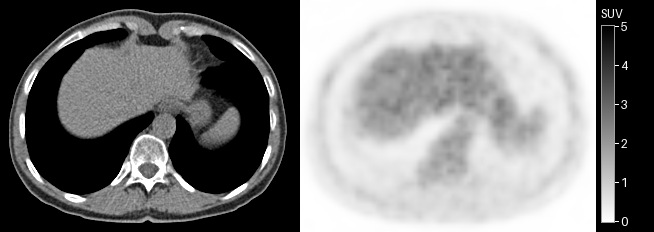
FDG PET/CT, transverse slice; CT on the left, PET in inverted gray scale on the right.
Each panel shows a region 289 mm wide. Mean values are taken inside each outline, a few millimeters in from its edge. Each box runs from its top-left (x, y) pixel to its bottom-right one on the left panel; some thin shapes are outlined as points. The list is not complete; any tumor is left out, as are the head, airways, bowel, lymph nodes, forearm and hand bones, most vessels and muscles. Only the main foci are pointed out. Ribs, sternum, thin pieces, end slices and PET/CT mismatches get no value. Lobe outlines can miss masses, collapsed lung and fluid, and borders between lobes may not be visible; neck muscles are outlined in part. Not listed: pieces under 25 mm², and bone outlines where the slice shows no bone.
Level of the lung bases and upper abdomen.
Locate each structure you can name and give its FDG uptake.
Anatomy and uptake:
- Liver: (59, 45) to (190, 137); SUVmean 2.0
- Left lower lobe: (170, 58) to (269, 192); SUVmean 0.5, well below the liver
- Right lower lobe: outline (65, 47) (83, 50) (59, 79) (55, 109) (61, 127) (46, 135) (50, 143) (110, 143) (114, 139) (111, 131) (152, 114) (152, 120) (130, 141) (115, 177) (100, 189) (83, 194) (60, 189) (36, 169) (25, 132) (28, 96) (37, 74) (54, 54); SUVmean 0.5, well below the liver
- Right middle lobe: (68, 30) to (126, 49)
- Left upper lobe: (204, 36) to (244, 63)
- Spleen: (202, 108) to (237, 141); SUVmean 1.7, similar to the liver
- Stomach: (188, 102) to (209, 123)
- Aorta: (151, 114) to (175, 138); SUVmean 1.5, below the liver
- Inferior vena cava: (125, 104) to (144, 115)
- Left deep back muscles: (153, 187) to (206, 210); SUVmean 0.7
- Right deep back muscles: (93, 187) to (144, 209); SUVmean 0.7
- Vertebra: (124, 134) to (169, 189); SUVmean 1.7
- Right ribs: (59, 31) to (83, 47) and (25, 71) to (36, 93) and (20, 114) to (24, 138) and (27, 161) to (41, 181) and (112, 163) to (129, 184) and (65, 195) to (84, 201)
- Left ribs: (234, 44) to (253, 60) and (264, 78) to (273, 97) and (270, 111) to (275, 129) and (261, 147) to (270, 169) and (169, 168) to (192, 190) and (222, 184) to (246, 198)